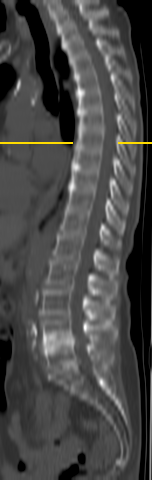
Sagittal CT along the spine; the yellow line, broken over the vertebra, marks the level of the next picture.
The slice is at T8.
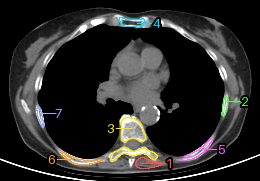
Axial CT, soft-tissue window.
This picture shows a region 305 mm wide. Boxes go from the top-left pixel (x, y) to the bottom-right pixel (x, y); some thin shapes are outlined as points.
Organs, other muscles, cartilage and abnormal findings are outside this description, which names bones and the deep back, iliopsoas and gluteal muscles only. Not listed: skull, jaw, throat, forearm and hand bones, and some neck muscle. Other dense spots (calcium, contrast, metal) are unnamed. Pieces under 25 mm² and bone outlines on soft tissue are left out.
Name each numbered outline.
1: left deep back muscles
2: left 7th rib
3: T8 vertebra
4: sternum
5: left 8th rib
6: right 8th rib
7: right 7th rib
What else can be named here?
Part of T7: (129, 157) to (133, 164)
Left 4th rib: (179, 29) to (195, 41)
Left 5th rib: (207, 51) to (216, 60)
Left 6th rib: (220, 68) to (226, 80)
Right 4th rib: (71, 29) to (80, 38)
Right 5th rib: (43, 53) to (52, 65)
Right 6th rib: (35, 78) to (41, 91)
Right scapula: (22, 102) to (28, 111)
Right deep back muscles: (106, 157) to (127, 168)